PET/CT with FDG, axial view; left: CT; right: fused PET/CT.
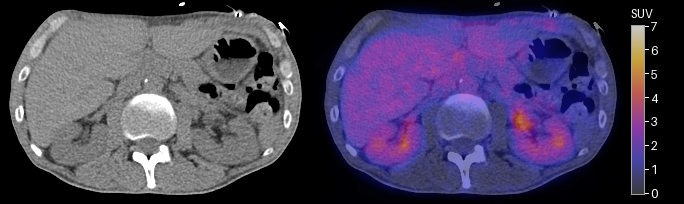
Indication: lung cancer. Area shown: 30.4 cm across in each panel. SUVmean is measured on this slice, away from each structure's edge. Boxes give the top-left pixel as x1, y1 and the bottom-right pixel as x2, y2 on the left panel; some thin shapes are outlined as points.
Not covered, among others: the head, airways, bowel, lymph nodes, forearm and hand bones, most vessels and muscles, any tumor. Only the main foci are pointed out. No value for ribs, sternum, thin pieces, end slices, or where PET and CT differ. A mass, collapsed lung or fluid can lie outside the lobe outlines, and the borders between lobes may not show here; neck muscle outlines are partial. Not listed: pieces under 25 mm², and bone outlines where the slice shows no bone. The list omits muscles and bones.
Abdomen.
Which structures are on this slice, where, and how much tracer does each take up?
Structures:
Left kidney: x1=194 y1=118 x2=254 y2=162; SUVmean 2.9, above the liver
Right kidney: x1=52 y1=123 x2=88 y2=163; SUVmean 2.9, above the liver
Liver: x1=26 y1=21 x2=217 y2=146; SUVmean 2.2
Pancreas: x1=151 y1=58 x2=203 y2=85; SUVmean 1.9, similar to the liver
Spleen: x1=258 y1=118 x2=277 y2=146
Stomach: x1=200 y1=38 x2=253 y2=82; SUVmean 1.2, below the liver
Aorta: x1=144 y1=75 x2=162 y2=92; SUVmean 2.1, similar to the liver
Inferior vena cava: x1=118 y1=76 x2=139 y2=94; SUVmean 2.2, similar to the liver
Increased uptake in or close to the left kidney lies at x1=200 y1=114 x2=213 y2=128; peak SUV 4.7 in this picture. Increased uptake in or close to the right kidney lies at x1=87 y1=138 x2=91 y2=148; peak SUV 4.6 in this picture.